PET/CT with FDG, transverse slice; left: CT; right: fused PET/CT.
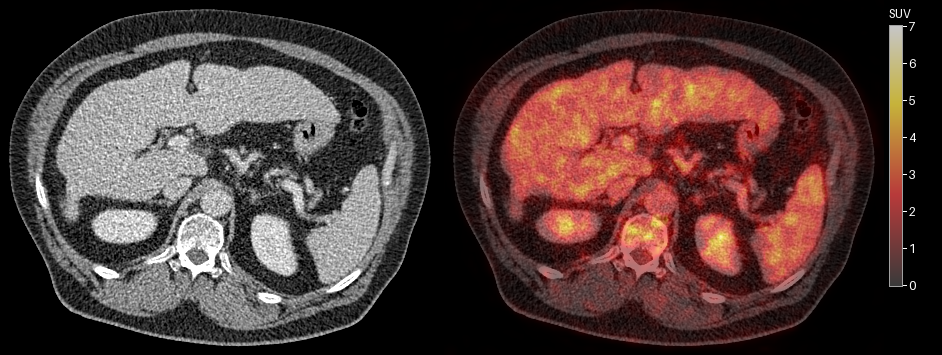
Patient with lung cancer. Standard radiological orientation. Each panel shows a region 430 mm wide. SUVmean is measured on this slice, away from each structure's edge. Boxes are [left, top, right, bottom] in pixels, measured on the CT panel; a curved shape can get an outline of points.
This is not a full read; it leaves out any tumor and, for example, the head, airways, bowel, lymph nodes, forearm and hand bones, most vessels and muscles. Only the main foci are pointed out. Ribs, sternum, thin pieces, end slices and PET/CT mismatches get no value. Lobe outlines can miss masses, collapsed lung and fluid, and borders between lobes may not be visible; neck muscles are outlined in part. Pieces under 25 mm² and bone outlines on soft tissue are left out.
The slice passes through the abdomen.
| Structure | Location | Uptake |
|---|---|---|
| left adrenal | [249, 188, 270, 204] | - |
| right adrenal | [149, 199, 174, 205] | - |
| left kidney | [251, 214, 297, 275] | mean SUV 3.1, similar to the liver |
| right kidney | [92, 209, 156, 242] | mean SUV 2.8, similar to the liver |
| liver | [57, 60, 337, 221] | mean SUV 2.8 away from the focus |
| pancreas | [309, 191, 320, 205] and [283, 168, 294, 178] | - |
| spleen | [307, 165, 380, 282] | mean SUV 2.9, similar to the liver |
| stomach with its contents | [294, 120, 333, 154] | mean SUV 2.0, below the liver |
| aorta | [200, 189, 231, 214] | mean SUV 2.2, below the liver |
| IVC | [163, 177, 191, 199] | mean SUV 2.6, similar to the liver |
| portal or splenic vein | [281, 179, 303, 210] and [169, 135, 190, 150] and [318, 215, 328, 221] | mean SUV 2.6, similar to the liver |
| left paraspinal muscles | [197, 277, 268, 325] | mean SUV 0.9 |
| right paraspinal muscles | [104, 266, 186, 310] | mean SUV 0.8 |
| vertebra | [178, 212, 223, 276] and [169, 260, 179, 270] | mean SUV 3.4 |
| right ribs | [37, 175, 45, 205] and [144, 249, 174, 264] and [94, 266, 117, 278] | - |
| left ribs | [220, 255, 231, 271] and [329, 269, 360, 291] and [259, 293, 280, 302] | - |
Increased uptake in or close to the left kidney lies at [266, 232, 283, 249]; SUV up to 5.8 here. On PET there is increased uptake at [116, 219, 128, 232], in or next to the right kidney (SUV up to 5.1 here).
Focal uptake in the liver, at [243, 85, 249, 97]: SUV up to 5.0 here.